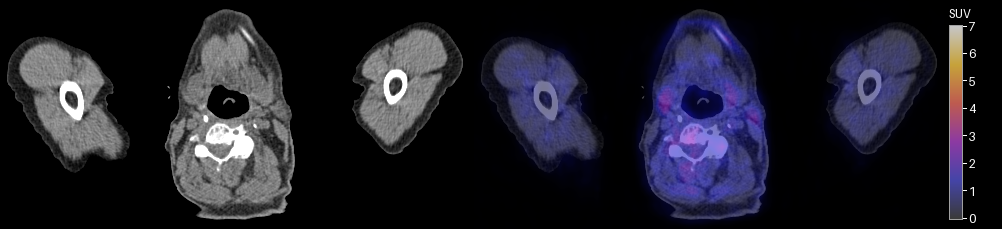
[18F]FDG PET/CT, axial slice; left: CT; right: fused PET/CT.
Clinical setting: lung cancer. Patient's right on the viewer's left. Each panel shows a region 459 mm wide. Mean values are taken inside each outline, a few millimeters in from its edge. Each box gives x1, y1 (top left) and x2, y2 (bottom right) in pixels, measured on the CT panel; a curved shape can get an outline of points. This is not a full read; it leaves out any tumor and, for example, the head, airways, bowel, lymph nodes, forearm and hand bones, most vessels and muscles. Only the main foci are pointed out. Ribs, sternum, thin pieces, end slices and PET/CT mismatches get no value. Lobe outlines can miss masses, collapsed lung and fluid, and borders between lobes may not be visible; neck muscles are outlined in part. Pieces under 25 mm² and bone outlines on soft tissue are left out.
Level of the middle cervical spine.
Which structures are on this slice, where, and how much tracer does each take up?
Left humerus x1=384 y1=69 x2=406 y2=104: mean SUV 0.6. Right humerus x1=60 y1=80 x2=83 y2=120: mean SUV 0.6. Cervical vertebra x1=206 y1=124 x2=253 y2=162 and x1=189 y1=135 x2=198 y2=140 and x1=196 y1=146 x2=215 y2=159: mean SUV 2.0.